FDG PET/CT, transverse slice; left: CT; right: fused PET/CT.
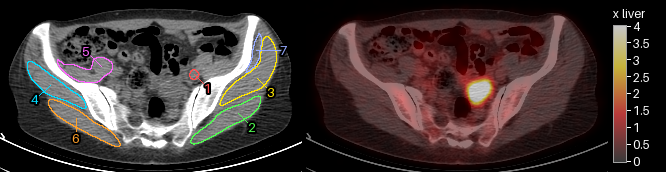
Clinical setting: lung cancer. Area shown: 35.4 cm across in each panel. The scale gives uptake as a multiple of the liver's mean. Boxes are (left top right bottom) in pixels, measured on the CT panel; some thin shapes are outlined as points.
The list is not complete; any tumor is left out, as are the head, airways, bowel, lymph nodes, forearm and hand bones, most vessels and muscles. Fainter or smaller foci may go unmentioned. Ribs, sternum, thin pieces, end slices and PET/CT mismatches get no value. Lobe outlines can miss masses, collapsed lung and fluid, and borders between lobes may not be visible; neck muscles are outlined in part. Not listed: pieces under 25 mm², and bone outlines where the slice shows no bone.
Pelvis.
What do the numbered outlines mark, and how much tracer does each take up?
1: left iliac vein
2: left gluteus maximus, mean uptake 0.3 times the liver's
3: left gluteus medius, mean uptake 0.3 times the liver's
4: right gluteus medius, mean uptake 0.3 times the liver's
5: right iliopsoas, mean uptake 0.4 times the liver's
6: right gluteus maximus, mean uptake 0.3 times the liver's
7: left gluteus minimus
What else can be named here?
Right iliac vein: (110 68 118 76)
Left iliopsoas: outline 242,31 246,35 244,52 235,68 219,76 205,77 194,66 195,59 201,54 209,54 214,60 231,57 237,49; mean uptake 0.2 times the liver's
Left ilium: outline 249,16 257,17 258,21 252,36 247,66 224,86 213,109 193,127 192,110 198,89 206,81 230,73 240,63 245,51; mean uptake 0.7 times the liver's
Right ilium: outline 45,23 48,24 49,48 58,67 77,82 92,83 101,88 100,92 112,116 111,129 92,115 82,93 55,74 46,64 41,42 32,34 37,26; mean uptake 0.8 times the liver's
Sacrum: outline 104,87 111,90 117,102 126,109 126,121 134,128 143,122 152,127 174,125 182,117 192,92 197,90 190,111 190,134 180,146 173,142 174,134 171,131 162,135 165,143 160,147 145,145 138,137 125,142 122,134 114,129 111,108 101,90; mean uptake 0.7 times the liver's
There is increased uptake outside the named organs at (160 79 186 104) (peak over 4 x liver, where the scale ends).